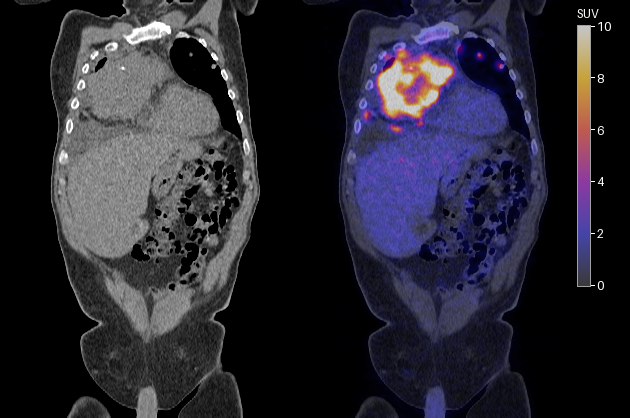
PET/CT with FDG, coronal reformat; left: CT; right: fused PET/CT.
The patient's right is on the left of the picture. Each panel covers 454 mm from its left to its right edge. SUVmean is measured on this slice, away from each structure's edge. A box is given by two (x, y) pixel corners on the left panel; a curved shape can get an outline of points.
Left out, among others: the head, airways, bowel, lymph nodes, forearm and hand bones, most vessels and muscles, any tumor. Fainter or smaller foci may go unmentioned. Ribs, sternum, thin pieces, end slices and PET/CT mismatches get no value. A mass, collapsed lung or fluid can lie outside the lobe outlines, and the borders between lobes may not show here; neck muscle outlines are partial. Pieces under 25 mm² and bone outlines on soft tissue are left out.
The plane lies in the front part of the trunk.
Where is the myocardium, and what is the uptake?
At (180, 92)-(220, 134); SUVmean 1.6.
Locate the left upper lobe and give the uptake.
Outline (176, 39) (194, 39) (200, 43) (213, 60) (207, 62) (208, 68) (217, 69) (218, 67) (234, 109) (240, 136) (222, 125) (221, 114) (216, 108) (214, 97) (201, 87) (183, 80) (183, 77) (178, 74) (172, 65) (171, 54) (175, 50) (174, 41); SUVmean 0.5.
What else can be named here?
Gallbladder: (129, 221)-(139, 233)
Left ribs: (160, 22)-(170, 35) and (178, 32)-(189, 36) and (199, 39)-(205, 46) and (211, 52)-(217, 59) and (221, 69)-(227, 80) and (228, 90)-(234, 98) and (236, 111)-(242, 123) and (243, 139)-(248, 151)
Left ventricle: (190, 101)-(214, 130); SUVmean 1.5
Liver: (66, 133)-(187, 258); SUVmean 1.8
Sternum: (127, 22)-(161, 44)
Right ribs: (105, 43)-(115, 50) and (91, 52)-(97, 59) and (82, 64)-(87, 72) and (77, 81)-(83, 89) and (71, 97)-(78, 108) and (66, 120)-(71, 132) and (59, 150)-(67, 160)
Right atrium: (122, 105)-(139, 117)
Stomach: outline (188, 142) (199, 142) (201, 144) (201, 155) (183, 160) (166, 194) (157, 198) (152, 192) (155, 174) (169, 156) (173, 156) (179, 148); SUVmean 1.5
Right ventricle: (146, 82)-(192, 136); SUVmean 1.5
Increased uptake in the chest, right of the midline covers (84, 47)-(168, 126) (peak above SUV 10, the top of the scale). Focal uptake in the chest, right of the midline, at (100, 124)-(113, 132): peak SUV 6.9 in this picture. There is a focus of increased uptake in the chest, right of the midline, next to a right rib (peak SUV 6.8 in this picture), at (74, 109)-(84, 121). Focal uptake in the left lung field, in or next to the left upper lobe, at (188, 52)-(194, 59): peak SUV 6.0 in this picture. Focal uptake in the left lung field, in or next to the left upper lobe, at (208, 62)-(214, 68): peak SUV 5.0 in this picture. A focus of increased uptake lies in the chest, left of the midline, next to the left upper lobe, at (168, 43)-(175, 53); peak SUV 4.2 in this picture.